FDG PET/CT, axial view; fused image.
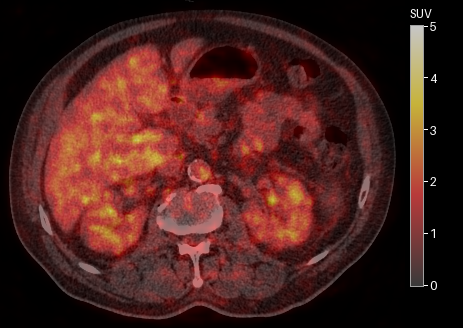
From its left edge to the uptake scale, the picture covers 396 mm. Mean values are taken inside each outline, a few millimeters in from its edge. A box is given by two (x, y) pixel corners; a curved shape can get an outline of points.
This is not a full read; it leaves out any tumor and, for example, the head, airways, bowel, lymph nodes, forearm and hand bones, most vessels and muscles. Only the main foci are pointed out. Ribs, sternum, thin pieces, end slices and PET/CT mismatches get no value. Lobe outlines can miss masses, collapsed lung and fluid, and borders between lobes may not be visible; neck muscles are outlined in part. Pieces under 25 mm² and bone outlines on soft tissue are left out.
The slice passes through the abdomen.
Left kidney (242, 178)-(310, 248): mean SUV 2.1, similar to the liver. Right kidney (81, 190)-(147, 253): mean SUV 2.1, similar to the liver. Liver (44, 44)-(177, 233) and (170, 38)-(203, 76): mean SUV 2.0. Pancreas, (190, 107)-(217, 143), mean SUV 1.3, below the liver. Spleen at (324, 195)-(334, 205). Stomach with its contents (181, 46)-(261, 103): mean SUV 0.9, below the liver. The aorta is at (188, 160)-(210, 182), mean SUV 1.9, similar to the liver. The IVC is at (158, 155)-(180, 176), mean SUV 1.5, below the liver. Left paraspinal muscles (204, 251)-(278, 296): mean SUV 0.7. Right paraspinal muscles (114, 257)-(190, 299): mean SUV 0.5. Left psoas muscle (224, 201)-(246, 240): mean SUV 0.6. Right psoas muscle (147, 215)-(163, 245): mean SUV 0.9. Vertebrae (parts of two levels) at (195, 185)-(218, 193) and outline (217, 212) (221, 212) (221, 224) (204, 233) (191, 231) (177, 234) (163, 228) (166, 222) (173, 223) (179, 228) (204, 226) (212, 221) and outline (200, 243) (208, 243) (208, 251) (198, 255) (201, 284) (195, 287) (192, 284) (194, 263) (191, 255) (180, 253) (179, 246) (187, 245) (194, 248). Right ribs: (39, 207)-(52, 234) and (81, 263)-(100, 273). The left ribs are at (358, 177)-(367, 208) and (307, 252)-(326, 265).